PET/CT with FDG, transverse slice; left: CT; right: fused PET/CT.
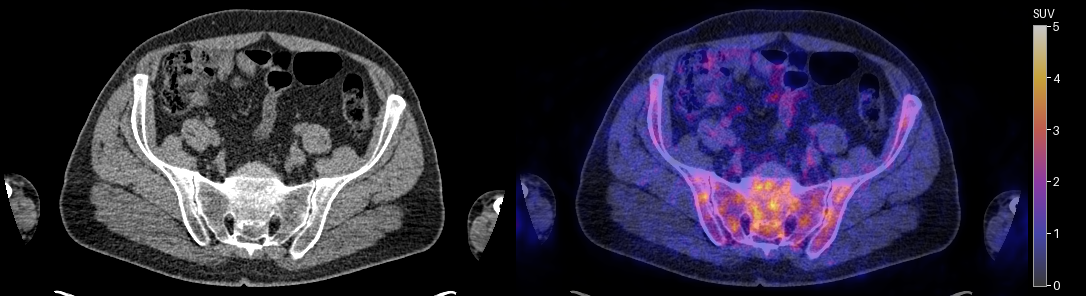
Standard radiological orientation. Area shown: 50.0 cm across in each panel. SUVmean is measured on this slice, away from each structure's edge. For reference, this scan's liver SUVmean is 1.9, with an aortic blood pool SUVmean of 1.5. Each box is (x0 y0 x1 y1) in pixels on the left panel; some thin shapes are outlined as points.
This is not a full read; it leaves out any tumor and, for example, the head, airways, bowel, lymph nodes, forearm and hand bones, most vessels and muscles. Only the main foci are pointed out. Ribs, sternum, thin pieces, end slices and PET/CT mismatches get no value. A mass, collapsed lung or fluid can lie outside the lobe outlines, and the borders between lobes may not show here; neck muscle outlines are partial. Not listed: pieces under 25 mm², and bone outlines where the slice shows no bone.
The slice passes through the pelvis.
| Structure | Location | Uptake |
|---|---|---|
| left iliac artery | (294 125 302 135) | - |
| right iliac artery | (206 117 214 126) | - |
| left iliac vein | (289 150 305 166) | - |
| right iliac vein | (211 130 219 146) | - |
| left deep back muscles | (264 248 282 259) | - |
| right deep back muscles | (215 244 243 256) | SUVmean about 1.0 |
| left gluteus maximus | (306 207 400 264) | SUVmean about 0.7 |
| right gluteus maximus | (91 183 200 259) | SUVmean about 0.6 |
| left gluteus medius | outline 406,120 416,130 419,142 420,162 416,178 402,192 368,202 336,223 329,223 329,213 338,197 389,161 | SUVmean about 0.8 |
| right gluteus medius | outline 109,102 116,103 116,132 123,149 173,190 176,196 174,206 160,206 133,187 104,178 95,169 95,131 | SUVmean about 0.8 |
| left gluteus minimus | (381 151 388 161) | - |
| right gluteus minimus | outline 127,88 131,91 131,132 146,162 132,153 120,132 120,105 | SUVmean about 0.9 |
| left iliacus | outline 381,108 384,110 382,129 370,158 359,166 333,175 321,173 318,163 328,159 338,148 365,149 | SUVmean about 1.0 |
| left psoas | (300 125 331 153) | SUVmean about 0.8 |
| right iliopsoas | (146 100 211 166) | SUVmean about 1.0 |
| left ilium | outline 389,94 402,97 405,106 384,152 373,166 349,179 337,191 313,246 295,258 291,248 311,212 314,182 323,177 350,173 371,158 380,141 | SUVmean about 2.2 |
| right ilium | outline 137,74 148,76 145,88 146,142 160,159 193,171 193,196 207,236 205,244 197,243 184,224 177,191 171,180 144,155 135,138 132,107 | SUVmean about 1.9 |
| sacrum | (194 174 313 255) | SUVmean about 2.5 |